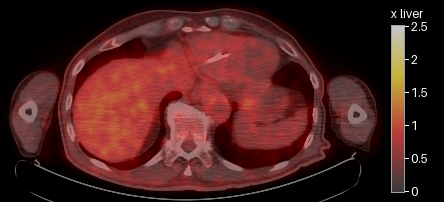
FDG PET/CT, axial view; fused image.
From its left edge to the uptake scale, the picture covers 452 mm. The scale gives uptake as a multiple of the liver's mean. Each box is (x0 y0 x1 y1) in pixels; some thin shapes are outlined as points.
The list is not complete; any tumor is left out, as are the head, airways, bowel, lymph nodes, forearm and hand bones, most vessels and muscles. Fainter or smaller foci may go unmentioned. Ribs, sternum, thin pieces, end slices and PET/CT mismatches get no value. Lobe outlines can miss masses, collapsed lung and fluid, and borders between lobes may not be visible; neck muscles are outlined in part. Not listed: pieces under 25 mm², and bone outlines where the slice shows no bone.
Level of the lung bases and upper abdomen.
The liver is at (74 59 178 161), mean uptake on this slice 1.0 times the whole liver's mean. Left lower lobe outline 290,64 300,65 312,85 312,121 303,144 291,157 276,163 244,167 229,161 215,140 215,132 220,124 229,120 232,113 228,141 240,149 285,149 305,134 309,126 309,104 304,92 279,84 273,79 281,69: mean uptake 0.3 times the liver's. The right lower lobe is at outline 163,126 161,141 152,157 131,168 118,168 110,164 129,162 146,153 158,140 and outline 94,58 102,59 104,62 91,71 81,81 76,90 74,86 76,85 78,73 86,63 and (162 91 180 111). Right middle lobe: (95 40 143 61). Spleen, (236 112 304 146), mean uptake 0.6 times the liver's. Stomach (244 87 287 121): mean uptake 0.6 times the liver's. Myocardium: (222 39 278 90). Left ventricle (247 46 272 72): mean uptake 0.5 times the liver's. Right ventricle, (183 32 253 77), mean uptake 0.7 times the liver's. Aorta, (201 91 230 122), mean uptake 0.8 times the liver's. The left deep back muscles are at (192 162 237 180), mean uptake 0.3 times the liver's. Right deep back muscles, (138 162 182 180), mean uptake 0.4 times the liver's. Left humerus, (348 104 365 123), mean uptake 0.2 times the liver's. Right humerus (19 101 36 122): mean uptake 0.2 times the liver's. Sternum: (184 27 191 31). Vertebrae (parts of two levels) (164 108 211 167) and (184 167 189 174): mean uptake 0.7 times the liver's. The right ribs are at (100 39 118 50) and (73 60 83 75) and (66 94 71 110) and (67 124 73 140) and (145 139 168 165) and (90 158 108 170). Left ribs: (281 41 296 56) and (310 73 317 88) and (312 108 317 122) and (304 134 313 147) and (208 143 242 170) and (271 161 287 170).